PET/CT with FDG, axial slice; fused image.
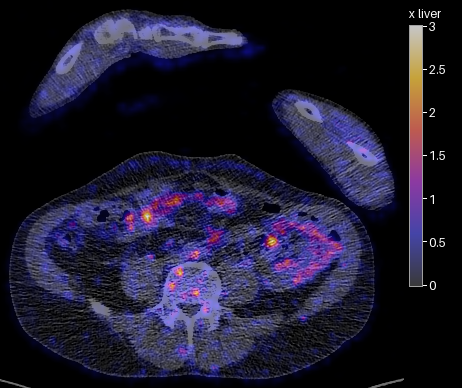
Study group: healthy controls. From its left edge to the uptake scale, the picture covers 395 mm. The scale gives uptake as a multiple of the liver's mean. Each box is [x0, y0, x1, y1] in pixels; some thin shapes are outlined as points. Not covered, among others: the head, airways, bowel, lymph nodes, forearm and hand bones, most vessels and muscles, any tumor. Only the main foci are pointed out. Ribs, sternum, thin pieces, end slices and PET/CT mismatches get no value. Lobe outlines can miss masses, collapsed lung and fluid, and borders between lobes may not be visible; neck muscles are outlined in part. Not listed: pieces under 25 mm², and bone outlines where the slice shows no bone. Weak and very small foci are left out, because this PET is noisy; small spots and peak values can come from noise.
Lower abdomen, at the iliac crests.
The left common iliac artery is at [197, 248, 206, 257]. Right common iliac artery at [183, 242, 194, 255]. Inferior vena cava at [165, 252, 183, 263]. Left deep back muscles, [197, 321, 253, 366], mean uptake 0.2 times the liver's. The right deep back muscles are at [131, 319, 185, 366], mean uptake 0.2 times the liver's. Left psoas [220, 261, 256, 304]: mean uptake 0.2 times the liver's. Right psoas [123, 258, 162, 301]: mean uptake 0.3 times the liver's. Right ilium at [87, 296, 113, 318]. The vertebra is at [152, 262, 228, 346], mean uptake 0.7 times the liver's.